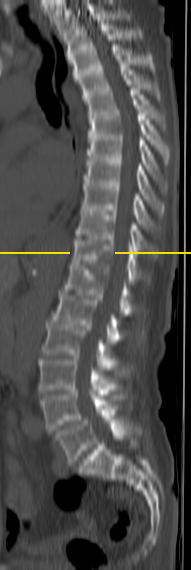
Sagittal CT along the spine; the yellow line, broken over the vertebra, marks the level of the next picture.
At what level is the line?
The slice is at T11.
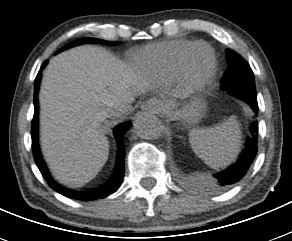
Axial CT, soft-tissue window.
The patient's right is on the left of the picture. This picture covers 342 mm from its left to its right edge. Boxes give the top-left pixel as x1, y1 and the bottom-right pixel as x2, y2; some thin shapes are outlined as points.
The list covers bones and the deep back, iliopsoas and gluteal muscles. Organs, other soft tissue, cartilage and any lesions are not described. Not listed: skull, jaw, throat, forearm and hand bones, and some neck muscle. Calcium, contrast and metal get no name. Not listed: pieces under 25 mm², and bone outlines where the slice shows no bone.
Part of T10: x1=139 y1=192 x2=163 y2=215. The T11 vertebra is at x1=125 y1=144 x2=166 y2=201. Left 6th rib: x1=249 y1=58 x2=259 y2=74. Left 7th rib: x1=257 y1=94 x2=263 y2=111. The left 8th rib is at x1=259 y1=121 x2=265 y2=137. The left 9th rib is at x1=252 y1=155 x2=263 y2=175. The left 10th rib is at x1=213 y1=187 x2=238 y2=200. Left 11th rib: x1=166 y1=174 x2=174 y2=188. Right 6th rib: x1=30 y1=61 x2=39 y2=80. Right 7th rib: x1=28 y1=105 x2=33 y2=120. Right 8th rib at x1=24 y1=134 x2=30 y2=150. Right 9th rib at x1=32 y1=165 x2=43 y2=183. Right 10th rib: x1=56 y1=194 x2=80 y2=207. Right 11th rib: x1=109 y1=178 x2=129 y2=197. Sternum: x1=133 y1=32 x2=151 y2=39. Left deep back muscles at x1=156 y1=196 x2=202 y2=216. The right deep back muscles are at x1=95 y1=199 x2=145 y2=217.